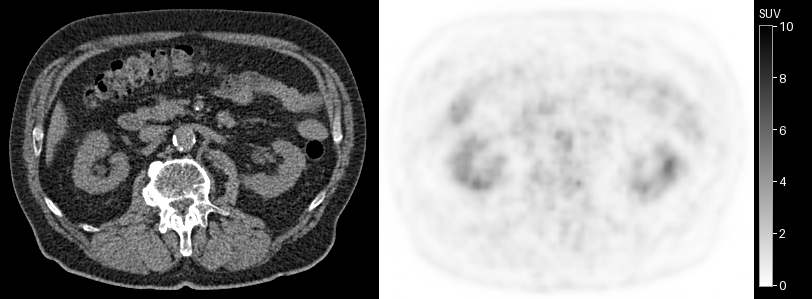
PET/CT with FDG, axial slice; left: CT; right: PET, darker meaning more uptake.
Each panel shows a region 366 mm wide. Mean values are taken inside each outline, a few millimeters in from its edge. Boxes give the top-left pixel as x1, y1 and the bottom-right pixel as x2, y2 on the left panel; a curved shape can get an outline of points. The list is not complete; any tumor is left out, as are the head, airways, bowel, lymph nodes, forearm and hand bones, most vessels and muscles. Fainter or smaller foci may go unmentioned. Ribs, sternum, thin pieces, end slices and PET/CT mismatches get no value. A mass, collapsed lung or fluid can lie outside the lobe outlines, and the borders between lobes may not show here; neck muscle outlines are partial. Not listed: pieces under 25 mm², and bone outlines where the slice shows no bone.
Abdomen.
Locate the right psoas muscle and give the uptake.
At x1=132 y1=176 x2=147 y2=214; mean SUV 0.7.
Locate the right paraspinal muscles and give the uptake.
At x1=94 y1=227 x2=176 y2=269; mean SUV 0.8.
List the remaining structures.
Aorta: x1=172 y1=125 x2=194 y2=149; mean SUV 2.7
IVC: x1=139 y1=125 x2=164 y2=141; mean SUV 1.9
Left kidney: x1=245 y1=139 x2=305 y2=197; mean SUV 3.1
Right ribs: x1=34 y1=136 x2=39 y2=154 and x1=45 y1=198 x2=61 y2=215 and x1=83 y1=224 x2=96 y2=231
Left ribs: x1=334 y1=135 x2=341 y2=140 and x1=309 y1=193 x2=324 y2=209
Left psoas muscle: x1=211 y1=151 x2=236 y2=204; mean SUV 0.6
Left paraspinal muscles: x1=194 y1=218 x2=265 y2=267; mean SUV 0.8
Right kidney: x1=72 y1=130 x2=128 y2=192; mean SUV 3.2
Liver: x1=46 y1=102 x2=67 y2=163
Pancreas: x1=142 y1=98 x2=184 y2=121; mean SUV 2.2
Vertebrae (parts of two levels): x1=148 y1=159 x2=227 y2=232 and x1=171 y1=211 x2=196 y2=255; mean SUV 1.8
Increased uptake in or close to the left kidney lies at x1=284 y1=159 x2=294 y2=175; SUV up to 5.4 here. On PET there is increased uptake at x1=93 y1=179 x2=102 y2=188, in or next to the right kidney (SUV up to 4.9 here).